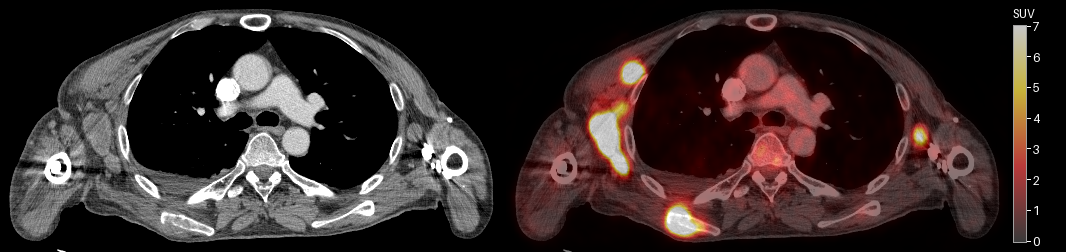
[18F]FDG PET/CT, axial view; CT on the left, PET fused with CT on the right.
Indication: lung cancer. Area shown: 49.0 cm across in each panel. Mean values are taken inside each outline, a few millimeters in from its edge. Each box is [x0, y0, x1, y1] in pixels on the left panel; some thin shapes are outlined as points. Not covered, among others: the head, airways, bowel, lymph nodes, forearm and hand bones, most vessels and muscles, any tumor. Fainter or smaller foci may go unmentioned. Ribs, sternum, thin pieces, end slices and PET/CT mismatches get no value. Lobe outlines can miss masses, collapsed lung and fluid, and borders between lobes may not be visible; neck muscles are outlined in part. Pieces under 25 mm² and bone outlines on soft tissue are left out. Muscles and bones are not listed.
The slice passes through the chest.
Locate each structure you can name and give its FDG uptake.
Lower lobe of the left lung [290, 148, 378, 188]: mean SUV 0.4. Lower lobe of the right lung [137, 132, 247, 191]: mean SUV 0.7. The upper lobe of the left lung is at [265, 27, 397, 167], mean SUV 0.3. Upper lobe of the right lung [127, 26, 264, 159]: mean SUV 0.4. The aorta is at [233, 55, 269, 90] and [282, 128, 309, 156], mean SUV 1.4. The pulmonary artery is at outline 279,74 290,78 296,94 312,114 312,123 305,125 293,119 278,105 242,108 233,113 225,111 230,104 260,94, mean SUV 1.7.
Focal uptake in the chest, right of the midline, next to a right rib, at [113, 58, 139, 86]: peak above the display maximum of SUV 7. There is a focus of increased uptake in the chest, right of the midline (peak above the display maximum of SUV 7), at [158, 200, 200, 237]. Increased uptake in the chest, right of the midline covers [81, 99, 124, 177] (peak above the display maximum of SUV 7). Focal uptake in the chest, left of the midline, at [406, 126, 422, 147]: peak above the display maximum of SUV 7.